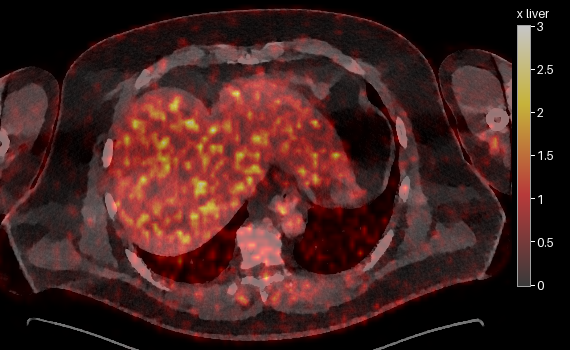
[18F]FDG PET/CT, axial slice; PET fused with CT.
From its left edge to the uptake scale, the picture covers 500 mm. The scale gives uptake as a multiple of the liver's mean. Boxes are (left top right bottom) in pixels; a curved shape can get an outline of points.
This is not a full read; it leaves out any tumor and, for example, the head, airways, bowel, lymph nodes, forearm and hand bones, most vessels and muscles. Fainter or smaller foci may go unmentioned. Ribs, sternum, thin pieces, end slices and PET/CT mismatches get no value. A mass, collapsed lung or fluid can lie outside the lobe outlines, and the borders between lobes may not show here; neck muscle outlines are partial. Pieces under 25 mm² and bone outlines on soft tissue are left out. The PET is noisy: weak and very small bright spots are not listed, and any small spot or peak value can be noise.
Lower chest and upper abdomen.
[{"structure": "liver", "location": "(115 77 352 254)", "uptake": "here 1.0 times the whole liver's mean"}, {"structure": "left lower lobe", "location": "(295 160 400 274)", "uptake": "mean uptake 0.4 times the liver's"}, {"structure": "right lower lobe", "location": "outline 244,204 248,214 235,230 231,257 214,279 176,282 153,271 141,257 140,250 164,258 189,254 212,240", "uptake": "mean uptake 0.5 times the liver's"}, {"structure": "left upper lobe", "location": "(368 85 383 105)"}, {"structure": "spleen", "location": "(332 191 361 206)"}, {"structure": "stomach", "location": "(324 121 346 163) and (299 160 329 186)", "uptake": "mean uptake 1.1 times the liver's; in or next to it: peak uptake 2.4 times the liver's mean"}, {"structure": "aorta", "location": "(281 209 304 234)", "uptake": "mean uptake 1.0 times the liver's"}, {"structure": "inferior vena cava", "location": "(242 174 263 196)"}, {"structure": "left deep back muscles", "location": "(269 281 330 308)", "uptake": "mean uptake 0.7 times the liver's"}, {"structure": "right deep back muscles", "location": "(200 287 257 314)", "uptake": "mean uptake 0.4 times the liver's"}, {"structure": "left humerus", "location": "(487 108 509 130)", "uptake": "mean uptake 0.3 times the liver's"}, {"structure": "right humerus", "location": "(0 131 8 154)"}, {"structure": "sternum", "location": "(237 52 258 63)"}, {"structure": "vertebrae (parts of two levels)", "location": "(238 237 280 268) and (242 275 281 288) and (230 286 234 292) and (261 292 268 300)"}, {"structure": "right ribs", "location": "(134 70 150 88) and (103 141 111 168) and (106 195 116 218) and outline 127,252 133,253 142,262 155,282 159,282 161,286 171,291 164,291 143,277 132,265 127,257"}, {"structure": "left ribs", "location": "(346 59 365 75) and (397 119 407 148) and (398 178 408 201) and outline 389,232 391,232 391,237 387,248 370,268 361,272 371,261 371,255 381,239 384,239"}]